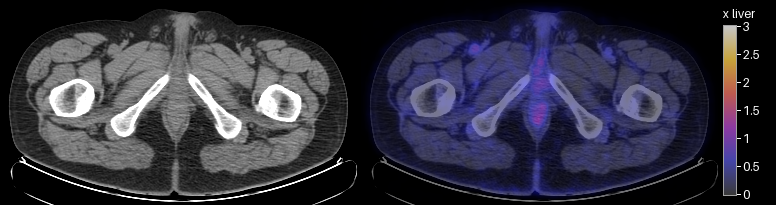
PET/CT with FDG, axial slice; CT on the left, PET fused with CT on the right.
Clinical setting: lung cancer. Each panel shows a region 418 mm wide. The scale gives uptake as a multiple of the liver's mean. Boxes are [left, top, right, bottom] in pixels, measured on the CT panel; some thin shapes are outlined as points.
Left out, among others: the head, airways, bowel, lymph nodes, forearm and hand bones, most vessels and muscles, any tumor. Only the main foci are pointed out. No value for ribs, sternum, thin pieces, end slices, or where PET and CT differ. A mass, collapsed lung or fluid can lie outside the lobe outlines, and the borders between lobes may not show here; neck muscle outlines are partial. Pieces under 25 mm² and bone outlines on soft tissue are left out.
Pelvic level.
Structures:
- Left gluteus maximus: [202, 128, 310, 171]; mean uptake 0.2 times the liver's
- Right gluteus maximus: [42, 123, 151, 167]; mean uptake 0.2 times the liver's
- Left iliopsoas: [259, 67, 276, 85]; mean uptake 0.2 times the liver's
- Right iliopsoas: [81, 60, 100, 81]; mean uptake 0.3 times the liver's
- Left inferior pubic (ischiopubic) ramus and ischium: outline 189,73 220,107 240,121 240,129 234,137 226,138 219,133 214,115 189,83; mean uptake 0.2 times the liver's
- Right inferior pubic (ischiopubic) ramus and ischium: outline 164,75 168,76 167,81 140,110 134,120 133,130 126,136 118,135 111,126 111,119 138,103; mean uptake 0.2 times the liver's
- Left femur: [258, 84, 301, 121]; mean uptake 0.2 times the liver's
- Right femur: [48, 79, 93, 117]; mean uptake 0.2 times the liver's